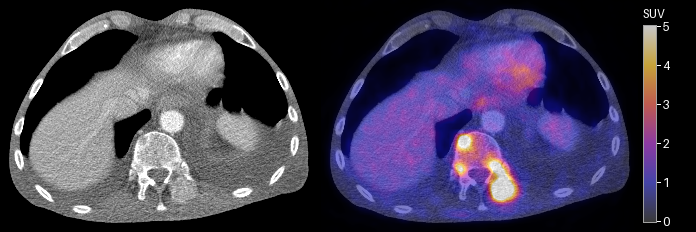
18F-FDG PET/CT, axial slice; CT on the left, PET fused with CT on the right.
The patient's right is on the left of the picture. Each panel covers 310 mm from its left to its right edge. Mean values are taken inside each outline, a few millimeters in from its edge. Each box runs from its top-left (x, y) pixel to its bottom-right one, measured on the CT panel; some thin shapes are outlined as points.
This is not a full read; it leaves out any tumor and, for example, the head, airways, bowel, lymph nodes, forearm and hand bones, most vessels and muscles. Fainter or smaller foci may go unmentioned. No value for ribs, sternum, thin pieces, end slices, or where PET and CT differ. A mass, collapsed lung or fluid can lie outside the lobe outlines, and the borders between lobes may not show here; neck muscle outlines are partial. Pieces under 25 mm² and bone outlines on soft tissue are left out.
Level of the lung bases and upper abdomen.
Outlined structures:
- Liver: (31, 71) to (134, 186) and (137, 87) to (147, 92); SUVmean about 1.4
- Left lower lobe: (225, 59) to (287, 124); SUVmean about 0.3, well below the liver
- Right lower lobe: outline (83, 75) (91, 76) (46, 108) (31, 131) (26, 133) (21, 146) (27, 110) (42, 85)
- Right middle lobe: (44, 30) to (136, 83); SUVmean about 0.2, well below the liver
- Left upper lobe: outline (217, 31) (262, 58) (228, 74) (230, 63) (224, 43) (214, 34)
- Spleen: (218, 118) to (253, 146); SUVmean about 1.6, similar to the liver
- Myocardium: (183, 41) to (225, 86)
- Left ventricle: (198, 47) to (217, 69)
- Right ventricle: (141, 39) to (199, 77); SUVmean about 1.4, similar to the liver
- Aorta: (160, 110) to (183, 132); SUVmean about 1.1, below the liver
- Inferior vena cava: (108, 91) to (147, 117); SUVmean about 1.3, similar to the liver
- Left deep back muscles: (168, 183) to (224, 215); SUVmean about 0.9 away from the focus
- Right deep back muscles: (103, 193) to (154, 215); SUVmean about 0.7
- Vertebrae (parts of two levels): (132, 131) to (180, 198) and (158, 202) to (165, 209); SUVmean about 2.4 away from the focus
- Right ribs: (63, 34) to (83, 54) and (29, 79) to (42, 98) and (15, 119) to (23, 134) and (15, 150) to (22, 169) and (37, 185) to (53, 201) and (74, 205) to (90, 212)
- Left ribs: (237, 30) to (254, 47) and (277, 73) to (287, 89) and (289, 107) to (296, 121) and (291, 138) to (297, 155) and (182, 163) to (189, 177) and (269, 167) to (284, 184) and (232, 188) to (251, 197)
There is a focus of increased uptake at the edge of the left deep back muscles (peak over SUV 5, where the scale ends), at (167, 160) to (193, 200). There is a focus of increased uptake in the spine (peak over SUV 5, where the scale ends), at (137, 135) to (150, 149).